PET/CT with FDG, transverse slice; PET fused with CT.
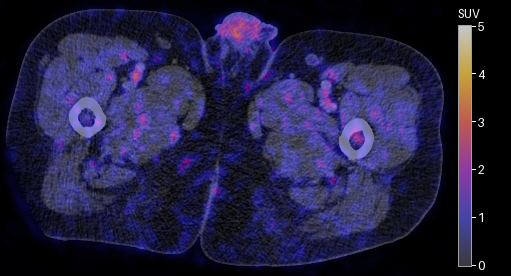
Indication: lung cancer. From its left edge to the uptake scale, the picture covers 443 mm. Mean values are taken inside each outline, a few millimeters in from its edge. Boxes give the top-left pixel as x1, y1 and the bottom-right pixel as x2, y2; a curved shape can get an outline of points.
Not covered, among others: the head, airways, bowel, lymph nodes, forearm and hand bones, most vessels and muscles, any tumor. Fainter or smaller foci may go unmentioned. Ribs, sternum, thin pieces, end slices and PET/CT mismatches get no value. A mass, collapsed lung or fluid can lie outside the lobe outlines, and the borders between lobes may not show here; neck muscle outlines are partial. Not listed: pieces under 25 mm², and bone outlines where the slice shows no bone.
Level of the upper thighs, below the pelvic bones.
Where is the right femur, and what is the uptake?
At x1=69 y1=97 x2=105 y2=136; mean SUV 0.9.
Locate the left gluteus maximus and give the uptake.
At x1=312 y1=173 x2=384 y2=234; mean SUV 0.5.
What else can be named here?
Right gluteus maximus: x1=49 y1=159 x2=91 y2=209; mean SUV 0.6
Left femur: x1=339 y1=118 x2=373 y2=159; mean SUV 1.1